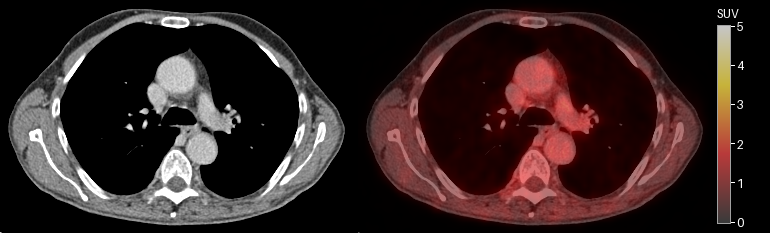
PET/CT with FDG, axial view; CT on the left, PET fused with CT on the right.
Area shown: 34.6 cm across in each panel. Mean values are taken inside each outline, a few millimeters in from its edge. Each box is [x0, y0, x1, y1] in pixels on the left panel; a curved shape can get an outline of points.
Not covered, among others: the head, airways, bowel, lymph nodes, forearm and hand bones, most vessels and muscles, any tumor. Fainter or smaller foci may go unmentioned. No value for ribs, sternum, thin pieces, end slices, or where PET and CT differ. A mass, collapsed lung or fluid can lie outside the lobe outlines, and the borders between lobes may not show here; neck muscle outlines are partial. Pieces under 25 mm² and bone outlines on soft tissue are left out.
Chest.
The left lower lobe is at [201, 162, 269, 198], SUVmean about 0.4. The right lower lobe is at [143, 160, 160, 187]. The left upper lobe is at [180, 25, 299, 179], SUVmean about 0.4. Right upper lobe [61, 23, 186, 193]: SUVmean about 0.4. The aorta is at [157, 55, 196, 93] and [186, 131, 217, 164], SUVmean about 1.5. The pulmonary artery is at [200, 97, 222, 127]. Left deep back muscles [180, 200, 214, 216]: SUVmean about 1.1. Right deep back muscles [141, 199, 171, 215]: SUVmean about 0.9. Left scapula at outline 321,123 324,124 325,132 323,139 315,146 314,153 292,177 282,183 281,180 292,173 310,154. Right scapula: outline 36,129 41,132 43,143 53,164 65,177 79,187 86,199 81,196 73,184 52,167 41,144 30,138 30,132. Sternum at [161, 17, 188, 27]. Vertebra [161, 151, 191, 184] and [144, 188, 209, 204]: SUVmean about 1.4. Right ribs at [64, 57, 83, 82] and [52, 99, 59, 116] and [58, 129, 66, 153] and [78, 169, 108, 198]. Left ribs at [261, 47, 279, 67] and [300, 94, 305, 111] and [295, 125, 303, 147] and [261, 159, 288, 196].